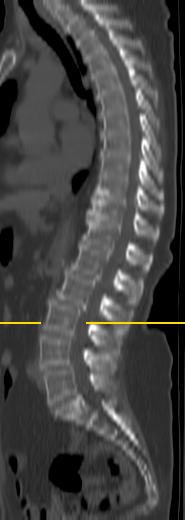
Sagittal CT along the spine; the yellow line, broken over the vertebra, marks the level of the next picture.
The line crosses the L3 vertebral body.
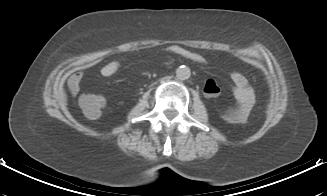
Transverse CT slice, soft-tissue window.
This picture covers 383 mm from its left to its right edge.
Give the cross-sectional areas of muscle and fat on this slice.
Visceral fat: 123 cm², mean density -101 HU
Subcutaneous fat: 292 cm²
Skeletal muscle: 104 cm², mean density -2 HU